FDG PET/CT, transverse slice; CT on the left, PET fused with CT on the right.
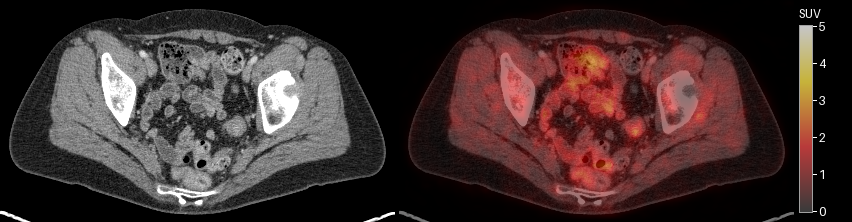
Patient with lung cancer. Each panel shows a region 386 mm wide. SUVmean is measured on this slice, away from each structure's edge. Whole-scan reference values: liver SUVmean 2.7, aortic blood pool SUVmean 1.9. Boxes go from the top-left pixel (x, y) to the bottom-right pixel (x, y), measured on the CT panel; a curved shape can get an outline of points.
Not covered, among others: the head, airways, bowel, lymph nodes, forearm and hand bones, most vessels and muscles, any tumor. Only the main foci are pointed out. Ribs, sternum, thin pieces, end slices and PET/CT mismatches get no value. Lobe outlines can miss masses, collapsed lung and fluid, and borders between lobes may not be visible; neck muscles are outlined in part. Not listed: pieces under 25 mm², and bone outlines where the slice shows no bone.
Pelvis.
The left external iliac or femoral artery is at (249, 55) to (257, 63). Right external iliac or femoral artery at (140, 51) to (146, 57). The left external iliac or femoral vein is at (241, 63) to (251, 82). Right external iliac vein: (144, 58) to (156, 76). The left gluteus maximus is at outline (340, 115) (348, 135) (347, 145) (342, 150) (292, 163) (246, 190) (231, 190) (232, 181) (255, 161) (284, 144) (325, 131), mean SUV 0.7. Right gluteus maximus, outline (57, 108) (90, 134) (133, 158) (153, 181) (154, 193) (143, 190) (108, 165) (60, 145) (50, 128) (52, 114), mean SUV 0.7. The left gluteus medius is at (289, 66) to (339, 134), mean SUV 0.8. Right gluteus medius (55, 52) to (91, 122) and (103, 126) to (111, 134): mean SUV 0.8. Left gluteus minimus, outline (309, 66) (314, 66) (313, 105) (299, 125) (286, 128) (294, 119) (298, 104) (303, 99), mean SUV 1.6. The right gluteus minimus is at (80, 51) to (106, 110), mean SUV 1.1. Left iliopsoas muscle, (254, 43) to (297, 79), mean SUV 1.0. Right iliopsoas muscle (97, 35) to (143, 80): mean SUV 0.9. Left iliac bone and acetabulum (258, 71) to (297, 133): mean SUV 0.9. The right iliac bone is at (101, 52) to (136, 125), mean SUV 1.4. Sacrum: outline (158, 185) (195, 192) (214, 191) (214, 193) (203, 196) (200, 204) (195, 202) (196, 197) (190, 196) (184, 197) (185, 202) (181, 204) (176, 194) (160, 193) (157, 190).